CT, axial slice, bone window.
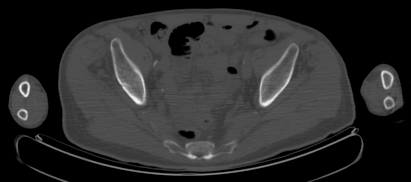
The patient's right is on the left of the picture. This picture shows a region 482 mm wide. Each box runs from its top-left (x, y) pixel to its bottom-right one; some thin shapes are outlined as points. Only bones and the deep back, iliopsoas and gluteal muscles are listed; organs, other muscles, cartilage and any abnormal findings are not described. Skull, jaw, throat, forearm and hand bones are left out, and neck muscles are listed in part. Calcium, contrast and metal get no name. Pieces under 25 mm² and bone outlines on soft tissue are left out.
The slice passes through the pelvis.
Structures:
Left ilium: (259, 44) to (298, 107)
Right ilium: (110, 38) to (145, 105)
Sacrum: (164, 140) to (236, 159)
Left gluteus maximus: outline (332, 102) (335, 105) (331, 113) (312, 126) (271, 141) (249, 153) (236, 153) (237, 146) (264, 124)
Right gluteus maximus: (82, 107) to (167, 155)
Left gluteus medius: (268, 49) to (337, 117)
Right gluteus medius: outline (79, 46) (86, 51) (86, 66) (92, 75) (135, 116) (135, 120) (123, 118) (106, 108) (80, 105) (69, 82) (71, 54)
Left gluteus minimus: outline (310, 49) (317, 50) (317, 55) (308, 75) (290, 94) (280, 99) (279, 96) (298, 71) (304, 53)
Right gluteus minimus: outline (95, 41) (102, 44) (109, 67) (127, 100) (121, 98) (97, 73) (91, 61) (91, 45)
Left iliopsoas: outline (296, 32) (303, 35) (301, 41) (290, 43) (265, 69) (258, 71) (253, 67) (252, 56) (257, 50) (269, 48)
Right iliopsoas: outline (109, 28) (122, 31) (147, 49) (149, 63) (144, 71) (137, 66) (117, 38) (106, 34)